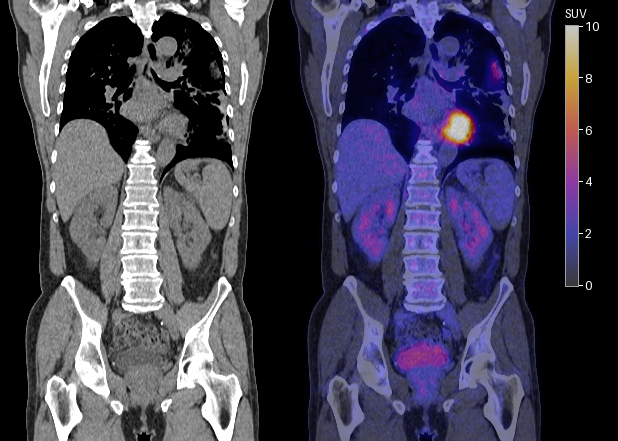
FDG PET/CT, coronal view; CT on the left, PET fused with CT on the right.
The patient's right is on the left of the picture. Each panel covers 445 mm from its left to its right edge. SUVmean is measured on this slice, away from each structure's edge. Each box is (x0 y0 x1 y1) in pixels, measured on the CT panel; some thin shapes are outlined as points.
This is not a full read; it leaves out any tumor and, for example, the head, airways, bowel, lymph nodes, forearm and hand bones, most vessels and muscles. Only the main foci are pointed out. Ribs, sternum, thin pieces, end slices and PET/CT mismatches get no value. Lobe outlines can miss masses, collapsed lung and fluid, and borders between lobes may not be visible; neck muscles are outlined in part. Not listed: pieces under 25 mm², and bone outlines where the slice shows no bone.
The plane lies in the back part of the trunk.
The right adrenal is at (115 180 119 187). Bladder (115 351 161 371): SUV up to 4.9 here. Left kidney (167 193 210 258): mean SUV 2.8, above the liver. The right kidney is at (70 186 116 260), mean SUV 2.8, above the liver. Liver (56 120 122 222): mean SUV 2.1. The lower lobe of the left lung is at outline 207,144 215,146 217,150 220,150 225,156 230,158 231,164 216,153 192,155 196,146 198,148 and (163 169 166 174). The lower lobe of the right lung is at (59 88 137 160) and (123 90 130 98), mean SUV 0.9, below the liver. Middle lobe of the right lung at (80 94 86 95) and (70 96 74 97). Upper lobe of the left lung outline 166,13 184,17 198,24 215,43 217,52 220,54 220,65 209,41 192,25 177,31 176,37 174,35 173,37 171,35 162,35 153,40 152,24 157,23 and (178 41 179 46): mean SUV 0.5, well below the liver. Upper lobe of the right lung, (64 17 141 97), mean SUV 0.6, well below the liver. The spleen is at (175 158 231 230), mean SUV 1.8, similar to the liver. The stomach with its contents is at (180 165 196 174). Heart muscle (167 114 186 138): above the display maximum of SUV 10. The left atrium is at (125 94 157 121), mean SUV 2.1, similar to the liver. The aorta is at (155 141 175 166) and (157 38 176 55), mean SUV 1.5, below the liver. Left iliac vein (155 302 177 339): mean SUV 1.8, similar to the liver. Right iliac vein at (112 310 121 320). Pulmonary artery, (162 68 176 82), mean SUV 1.7, below the liver. Left gluteus medius (220 293 243 367): mean SUV 0.6. The right gluteus medius is at (37 287 69 382), mean SUV 0.6. Left gluteus minimus (209 313 229 371): mean SUV 0.7. Right gluteus minimus outline 75,317 80,325 80,339 75,351 74,361 69,369 56,374 70,341 71,325: mean SUV 0.7. Left psoas muscle, (158 208 182 303), mean SUV 0.6. Left iliopsoas muscle, (176 285 217 331), mean SUV 0.8. The right psoas muscle is at (100 208 121 297), mean SUV 0.6. Right iliopsoas muscle, (75 281 105 322), mean SUV 0.7. The left iliac bone and acetabulum are at outline 222,276 228,281 231,290 219,304 208,328 207,342 212,353 212,359 210,361 197,361 189,367 186,365 184,372 186,373 187,370 191,380 194,381 193,386 177,387 178,364 183,352 185,336 188,330 198,323 213,305 218,294 218,281, mean SUV 1.2. The left ischiopubic ramus and ischium are at (161 398 170 410). Right iliac bone and acetabulum, outline 65,276 70,276 74,281 74,290 81,309 100,327 99,350 108,388 107,395 98,393 84,384 81,376 82,372 78,371 75,365 75,355 82,335 82,321 65,287 60,284, mean SUV 1.2. Right ischiopubic ramus and ischium, (111 400 122 414), mean SUV 1.1. Sacrum, (123 304 157 312), mean SUV 1.9. Left clavicle: (191 0 197 3). Right clavicle: (79 0 91 7). The left femur is at (188 358 240 440), mean SUV 0.7. Right femur (45 370 86 440): mean SUV 0.6. Left humerus (224 0 249 8): mean SUV 0.5. Right humerus (29 0 56 16): mean SUV 0.4. Left scapula, (239 64 247 102) and (225 4 243 23), mean SUV 1.2. The right scapula is at outline 69,0 78,0 78,5 74,10 70,8 66,11 56,32 45,90 48,105 48,113 45,115 42,110 39,83 40,69 45,52 41,19 42,17 49,17 58,4 67,6, mean SUV 1.1. Vertebrae (parts of 10 levels), (119 0 156 20) and (137 19 152 33) and (137 141 146 143) and (131 146 152 160) and (127 165 155 183) and (123 186 158 205) and (122 206 158 230) and (120 233 155 252) and (122 255 158 277) and (122 278 163 301), mean SUV 2.2. Right ribs at (109 4 118 10) and (84 23 95 29) and (71 36 78 44) and (64 51 69 59) and (61 64 66 74) and (59 83 64 93) and (57 103 61 113) and (54 124 58 134) and (52 152 55 162) and (50 182 53 192) and (53 214 56 220). Left ribs: (164 4 186 14) and (201 24 210 31) and (214 38 221 46) and (222 53 226 61) and (224 66 228 76) and (225 84 229 95) and (227 105 231 117) and (230 129 232 142) and (232 156 236 166) and (233 186 237 196) and (230 218 233 224).
Increased uptake in or close to the left kidney lies at (170 201 173 207), (192 212 194 215) and (199 227 202 234); highest among them: SUV up to 4.5 here. On PET there is increased uptake at (104 203 109 213), in or next to the right kidney (SUV up to 4.8 here).
A focus of increased uptake lies in the chest, left of the midline, at (208 60 218 82); SUV up to 4.5 here.